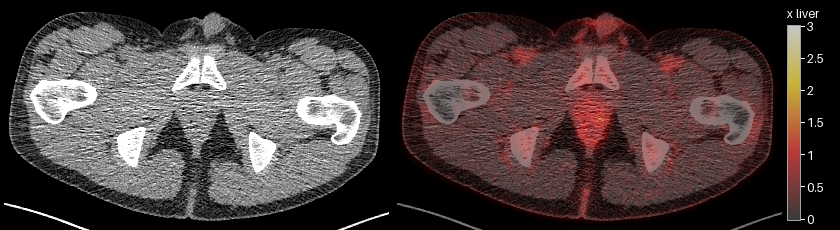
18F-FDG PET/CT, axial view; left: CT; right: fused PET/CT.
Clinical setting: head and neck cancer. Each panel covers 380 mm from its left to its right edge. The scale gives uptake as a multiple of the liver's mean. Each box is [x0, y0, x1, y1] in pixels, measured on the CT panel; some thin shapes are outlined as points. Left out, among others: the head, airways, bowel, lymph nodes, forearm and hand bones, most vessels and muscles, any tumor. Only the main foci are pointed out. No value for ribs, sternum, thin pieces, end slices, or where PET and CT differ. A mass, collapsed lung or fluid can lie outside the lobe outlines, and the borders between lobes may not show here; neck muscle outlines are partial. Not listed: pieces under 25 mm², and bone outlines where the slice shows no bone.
The slice passes through the pelvis.
[{"structure": "left gluteus maximus", "location": "[212, 142, 348, 204]", "uptake": "mean uptake 0.2 times the liver's"}, {"structure": "right gluteus maximus", "location": "[33, 125, 177, 198]", "uptake": "mean uptake 0.2 times the liver's"}, {"structure": "left iliopsoas", "location": "[286, 62, 319, 88]", "uptake": "mean uptake 0.2 times the liver's"}, {"structure": "right iliopsoas", "location": "[84, 54, 115, 79]", "uptake": "mean uptake 0.2 times the liver's"}, {"structure": "left ischium", "location": "[249, 131, 276, 172]", "uptake": "mean uptake 0.5 times the liver's"}, {"structure": "left hip bone", "location": "[201, 54, 226, 90]", "uptake": "mean uptake 0.6 times the liver's"}, {"structure": "right ischium", "location": "[116, 126, 145, 165]", "uptake": "mean uptake 0.5 times the liver's"}, {"structure": "right pubic bone", "location": "[173, 57, 199, 90]", "uptake": "mean uptake 0.7 times the liver's"}, {"structure": "left femur", "location": "[296, 95, 361, 144]", "uptake": "mean uptake 0.2 times the liver's"}, {"structure": "right femur", "location": "[30, 79, 96, 124]", "uptake": "mean uptake 0.1 times the liver's"}]